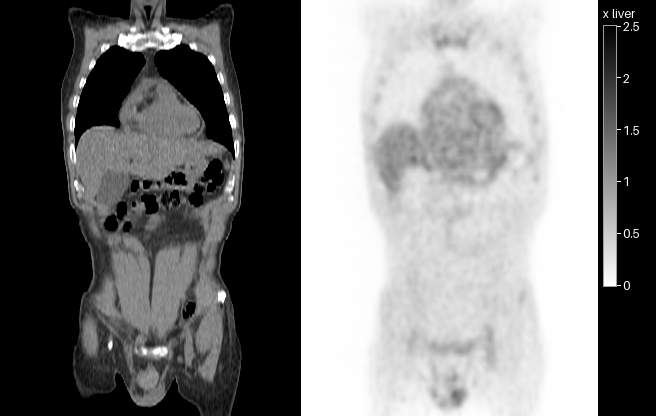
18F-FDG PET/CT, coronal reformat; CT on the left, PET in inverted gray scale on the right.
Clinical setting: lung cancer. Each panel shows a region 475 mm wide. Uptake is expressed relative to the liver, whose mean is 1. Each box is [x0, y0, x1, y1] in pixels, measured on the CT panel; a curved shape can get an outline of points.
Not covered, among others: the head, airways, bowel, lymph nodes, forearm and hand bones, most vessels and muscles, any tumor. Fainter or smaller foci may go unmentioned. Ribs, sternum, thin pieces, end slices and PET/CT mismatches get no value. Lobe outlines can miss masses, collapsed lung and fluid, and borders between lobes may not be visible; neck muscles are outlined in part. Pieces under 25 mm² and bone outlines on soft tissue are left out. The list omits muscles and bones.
The plane lies in the front part of the trunk.
[{"structure": "gallbladder", "location": "[97, 172, 128, 205]", "uptake": "mean uptake 0.4 times the liver's"}, {"structure": "liver", "location": "[76, 125, 217, 202]", "uptake": "mean uptake on this slice 1.0 times the whole liver's mean"}, {"structure": "left lower lobe", "location": "[217, 134, 233, 152]"}, {"structure": "right lower lobe", "location": "[77, 134, 78, 140]"}, {"structure": "right middle lobe", "location": "[76, 97, 120, 133]", "uptake": "mean uptake 0.3 times the liver's"}, {"structure": "left upper lobe", "location": "[156, 47, 229, 140]", "uptake": "mean uptake 0.2 times the liver's"}, {"structure": "right upper lobe", "location": "[83, 47, 142, 96]", "uptake": "mean uptake 0.2 times the liver's"}, {"structure": "stomach", "location": "[140, 156, 207, 190]", "uptake": "mean uptake 0.7 times the liver's"}, {"structure": "myocardium", "location": "[170, 103, 202, 133]"}, {"structure": "right atrium", "location": "[119, 91, 139, 121]", "uptake": "mean uptake 0.8 times the liver's"}, {"structure": "left ventricle", "location": "[178, 109, 197, 130]", "uptake": "mean uptake 0.8 times the liver's"}, {"structure": "right ventricle", "location": "[138, 88, 181, 137]", "uptake": "mean uptake 0.8 times the liver's"}, {"structure": "left external iliac or femoral artery", "location": "[186, 332, 193, 359]"}, {"structure": "right femoral artery", "location": "[108, 338, 111, 346]"}, {"structure": "pulmonary artery", "location": "[157, 81, 170, 90]"}]